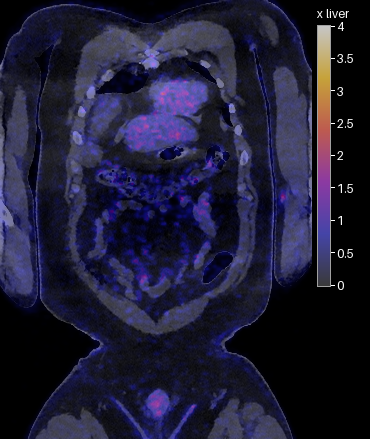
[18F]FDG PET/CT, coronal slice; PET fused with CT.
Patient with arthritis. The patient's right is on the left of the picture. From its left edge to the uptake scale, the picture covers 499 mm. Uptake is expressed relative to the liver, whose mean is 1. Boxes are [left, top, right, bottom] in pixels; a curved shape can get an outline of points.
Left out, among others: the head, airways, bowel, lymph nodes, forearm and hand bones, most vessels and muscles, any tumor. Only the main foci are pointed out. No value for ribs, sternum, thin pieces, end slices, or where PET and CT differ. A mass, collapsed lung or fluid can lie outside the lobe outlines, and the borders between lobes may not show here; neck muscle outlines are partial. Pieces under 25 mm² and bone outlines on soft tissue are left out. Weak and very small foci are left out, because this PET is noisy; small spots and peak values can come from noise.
The plane lies in the front part of the trunk.
Liver, [124, 113, 198, 150] and [90, 94, 120, 130] and [86, 143, 102, 165] and [115, 135, 120, 139], mean uptake on this slice 0.9 times the whole liver's mean. Middle lobe of the right lung [97, 74, 145, 92]: about 0.2 x liver. The upper lobe of the left lung is at outline 187,60 195,61 196,63 204,66 209,71 211,77 215,80 206,77 199,70 191,67 and [222, 104, 230, 123]. The upper lobe of the right lung is at [114, 71, 132, 78]. Stomach with its contents, [156, 141, 189, 160], about 0.5 x liver. Heart muscle [186, 83, 207, 105]: about 0.9 x liver. Right ventricle [150, 78, 195, 114]: about 0.9 x liver. Left humerus: [309, 174, 311, 188]. The sternum is at [142, 48, 158, 68]. The right ribs are at [102, 69, 109, 80] and [87, 88, 95, 98] and [77, 108, 84, 117] and [73, 131, 81, 144]. The left ribs are at [200, 60, 209, 67] and [216, 79, 223, 87] and [228, 104, 234, 112] and [235, 125, 240, 134] and [240, 151, 246, 164].